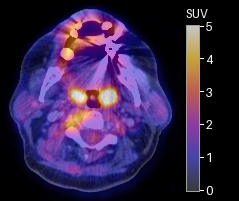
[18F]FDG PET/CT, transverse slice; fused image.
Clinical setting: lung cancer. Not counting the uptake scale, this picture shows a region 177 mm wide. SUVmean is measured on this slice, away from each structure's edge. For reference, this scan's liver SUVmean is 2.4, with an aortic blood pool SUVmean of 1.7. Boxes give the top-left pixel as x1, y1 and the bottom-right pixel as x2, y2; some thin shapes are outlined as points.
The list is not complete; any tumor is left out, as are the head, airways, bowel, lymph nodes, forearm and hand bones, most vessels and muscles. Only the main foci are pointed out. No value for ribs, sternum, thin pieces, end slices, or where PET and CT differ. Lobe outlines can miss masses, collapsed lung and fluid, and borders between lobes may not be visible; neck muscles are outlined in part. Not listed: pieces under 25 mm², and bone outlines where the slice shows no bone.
Level of the upper cervical spine.
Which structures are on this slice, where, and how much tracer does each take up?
Cervical vertebra: x1=83 y1=111 x2=102 y2=127 and outline 74,128 76,128 82,141 88,147 93,147 109,134 116,142 109,142 97,150 94,147 82,147 68,135 69,131
A focus of increased uptake lies at the level of the upper neck, left of the midline, in front of the spine, at x1=95 y1=88 x2=117 y2=106; peak above the display maximum of SUV 5. A focus of increased uptake lies at the level of the upper neck, right of the midline, in front of the spine, at x1=70 y1=89 x2=88 y2=103; peak above the display maximum of SUV 5. A focus of increased uptake lies at the level of the upper neck, over 4 cm in front of the spine, at x1=65 y1=24 x2=79 y2=58; SUV up to 4.3 here. There is a focus of increased uptake at the level of the upper neck, right of the midline, next to the spine (SUV up to 4.1 here), at x1=66 y1=112 x2=87 y2=128. Uptake next to a vertebra can come from degenerative change or muscle, though infection, inflammation or a tumor can look alike.